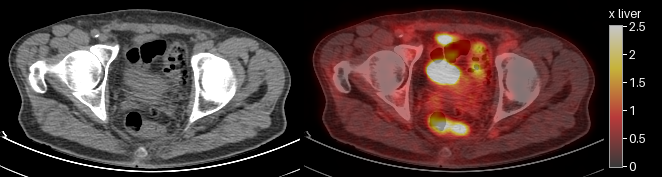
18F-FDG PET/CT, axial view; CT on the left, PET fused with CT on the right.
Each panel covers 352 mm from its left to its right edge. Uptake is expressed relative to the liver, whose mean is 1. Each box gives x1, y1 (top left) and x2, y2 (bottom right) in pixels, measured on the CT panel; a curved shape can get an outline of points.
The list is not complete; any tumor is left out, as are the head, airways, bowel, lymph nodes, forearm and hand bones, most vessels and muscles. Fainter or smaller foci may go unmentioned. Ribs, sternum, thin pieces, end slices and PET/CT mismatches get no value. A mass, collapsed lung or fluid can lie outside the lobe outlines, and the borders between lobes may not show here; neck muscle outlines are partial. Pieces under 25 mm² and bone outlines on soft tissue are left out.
The slice passes through the pelvis.
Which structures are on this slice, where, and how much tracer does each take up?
The urinary bladder is at x1=132 y1=78 x2=160 y2=94, peak over 2.5 x liver, where the scale ends. The left external iliac or femoral artery is at x1=204 y1=40 x2=213 y2=47. The right external iliac or femoral artery is at x1=91 y1=29 x2=98 y2=37. The left external iliac or femoral vein is at x1=193 y1=44 x2=205 y2=53. The right external iliac or femoral vein is at x1=99 y1=34 x2=107 y2=41. The left gluteus maximus is at outline 260,109 268,111 268,122 250,135 179,155 168,156 163,153 166,147 202,134 232,115, mean uptake 0.3 times the liver's. The right gluteus maximus is at x1=31 y1=97 x2=122 y2=152, mean uptake 0.4 times the liver's. Left gluteus medius x1=247 y1=65 x2=280 y2=109: mean uptake 0.3 times the liver's. The right gluteus medius is at x1=19 y1=56 x2=28 y2=72. Left gluteus minimus, x1=237 y1=59 x2=261 y2=101, mean uptake 0.3 times the liver's. Left iliopsoas, x1=211 y1=39 x2=248 y2=56, mean uptake 0.3 times the liver's. Right iliopsoas x1=66 y1=29 x2=89 y2=44: mean uptake 0.4 times the liver's. Left hip bone around the acetabulum, x1=190 y1=53 x2=234 y2=123, mean uptake 0.3 times the liver's. Right hip bone around the acetabulum x1=74 y1=45 x2=117 y2=120: mean uptake 0.6 times the liver's. Coccyx or lowest sacrum: x1=140 y1=148 x2=145 y2=153. Left femur x1=203 y1=65 x2=234 y2=95: mean uptake 0.1 times the liver's. The right femur is at x1=29 y1=50 x2=100 y2=92, mean uptake 0.3 times the liver's.
On PET there is increased uptake at x1=123 y1=60 x2=155 y2=83, in or next to the urinary bladder (peak over 2.5 x liver, where the scale ends).
Further areas of uptake in the abdomen or pelvis: x1=129 y1=121 x2=161 y2=133 and x1=133 y1=35 x2=147 y2=44; highest among them: peak over 2.5 x liver, where the scale ends.